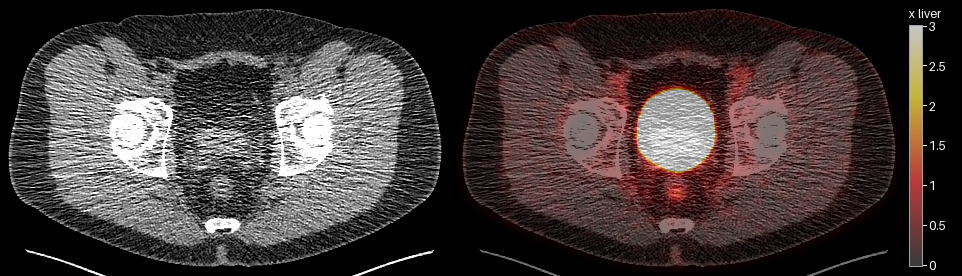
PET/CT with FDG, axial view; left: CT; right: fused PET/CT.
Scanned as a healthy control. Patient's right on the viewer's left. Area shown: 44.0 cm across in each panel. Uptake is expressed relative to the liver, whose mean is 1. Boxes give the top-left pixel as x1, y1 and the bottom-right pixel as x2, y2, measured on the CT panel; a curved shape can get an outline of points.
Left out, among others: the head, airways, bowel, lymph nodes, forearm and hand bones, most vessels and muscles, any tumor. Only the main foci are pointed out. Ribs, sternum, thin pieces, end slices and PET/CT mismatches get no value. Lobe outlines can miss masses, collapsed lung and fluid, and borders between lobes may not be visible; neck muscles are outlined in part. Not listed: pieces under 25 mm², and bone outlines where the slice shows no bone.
The slice passes through the pelvis.
Structures:
Bladder: x1=198 y1=131 x2=212 y2=144
Left external iliac or femoral artery: x1=285 y1=71 x2=296 y2=82
Right external iliac or femoral artery: x1=154 y1=72 x2=164 y2=82
Left external iliac or femoral vein: x1=272 y1=80 x2=287 y2=96
Right external iliac or femoral vein: x1=160 y1=80 x2=171 y2=96
Left gluteus maximus: outline 389,151 391,168 387,182 367,207 277,242 262,244 243,236 243,228 257,215 314,186 345,180; about 0.2 x liver
Right gluteus maximus: x1=52 y1=148 x2=197 y2=244; about 0.2 x liver
Left gluteus medius: x1=342 y1=77 x2=398 y2=173; about 0.2 x liver
Right gluteus medius: x1=46 y1=72 x2=93 y2=167; about 0.2 x liver
Left gluteus minimus: x1=334 y1=106 x2=358 y2=160; about 0.2 x liver
Right gluteus minimus: outline 92,106 97,111 100,136 114,160 101,153 89,137 86,114; about 0.3 x liver
Left iliopsoas muscle: x1=291 y1=54 x2=337 y2=96; about 0.2 x liver
Right iliopsoas muscle: x1=117 y1=55 x2=157 y2=96; about 0.2 x liver
Left iliac bone and acetabulum: x1=275 y1=95 x2=334 y2=176; about 0.3 x liver
Right iliac bone and acetabulum: x1=111 y1=97 x2=173 y2=177; about 0.3 x liver
Sacrum: x1=205 y1=218 x2=241 y2=231; about 0.3 x liver
Left femur: x1=300 y1=114 x2=335 y2=144; about 0.1 x liver
Right femur: x1=107 y1=112 x2=146 y2=147; about 0.1 x liver
Increased uptake in or close to the bladder lies at x1=183 y1=89 x2=260 y2=171; peak above the display maximum of 3 x liver. The bladder's uptake reaches beyond its CT outline.